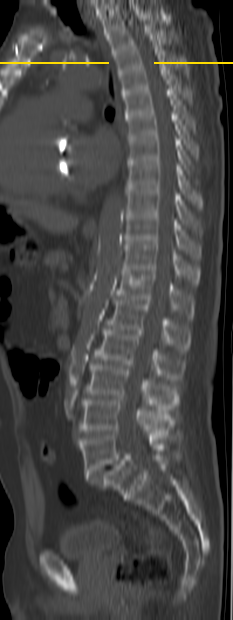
Sagittal CT along the spine; the yellow line, broken over the vertebra, marks the level of the next picture.
The line runs through the body of T3.
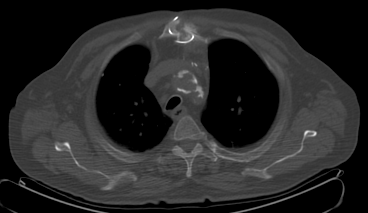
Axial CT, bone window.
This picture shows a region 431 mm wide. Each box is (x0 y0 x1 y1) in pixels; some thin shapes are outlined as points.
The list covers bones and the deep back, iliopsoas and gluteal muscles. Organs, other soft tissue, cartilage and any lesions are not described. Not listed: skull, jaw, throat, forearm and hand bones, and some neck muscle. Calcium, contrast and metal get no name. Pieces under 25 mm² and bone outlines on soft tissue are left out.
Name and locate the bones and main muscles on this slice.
On this slice:
T3 vertebra: (174 116 201 140) and outline 173,150 187,154 192,151 199,152 194,156 191,162 189,176 186,174 186,161 181,156 175,154
Part of T4: (203 152 216 160) and (193 143 202 152) and (174 146 181 150)
Left 2nd rib: (225 31 242 40)
Left 3rd rib: (265 58 279 77)
Left 4th rib: outline 204,134 220,149 235,154 246,154 265,142 268,142 268,146 256,158 245,161 229,159 213,151 204,142 202,138
Right 2nd rib: (101 45 123 69)
Right 3rd rib: outline 102,140 114,150 121,153 132,153 139,159 135,162 129,162 114,156 103,146
Sternum: (161 21 203 43)
Left scapula: outline 305,130 314,130 316,134 304,139 299,152 272,165 268,169 271,177 243,172 247,167 258,169 267,167 295,152 301,145
Right scapula: outline 57,141 67,141 73,156 89,169 109,175 129,170 136,179 130,180 133,179 123,176 120,178 122,180 103,189 106,178 100,173 79,166 67,150 57,150
Left deep back muscles: (194 157 218 175)
Right deep back muscles: (156 157 184 178)